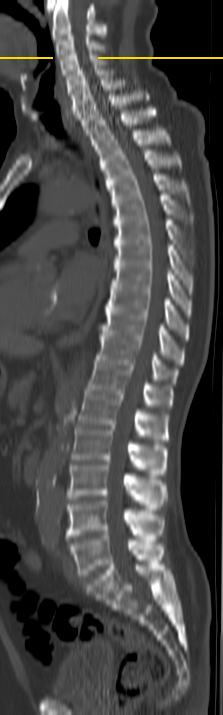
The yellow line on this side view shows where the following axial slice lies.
The line runs through the body of C4.
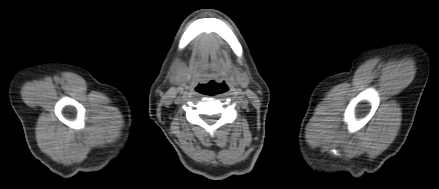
CT, axial slice, soft-tissue window.
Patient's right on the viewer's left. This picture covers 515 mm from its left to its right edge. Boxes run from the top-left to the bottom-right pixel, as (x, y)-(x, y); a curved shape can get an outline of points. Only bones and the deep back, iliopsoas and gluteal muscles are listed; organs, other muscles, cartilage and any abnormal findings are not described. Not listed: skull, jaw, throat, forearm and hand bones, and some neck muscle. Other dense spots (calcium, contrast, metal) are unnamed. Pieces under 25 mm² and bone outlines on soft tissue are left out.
| Structure | Location |
|---|---|
| C4 | (182, 99)-(235, 135) |
| left humerus | (345, 89)-(379, 131) |
| right humerus | (55, 98)-(84, 129) |